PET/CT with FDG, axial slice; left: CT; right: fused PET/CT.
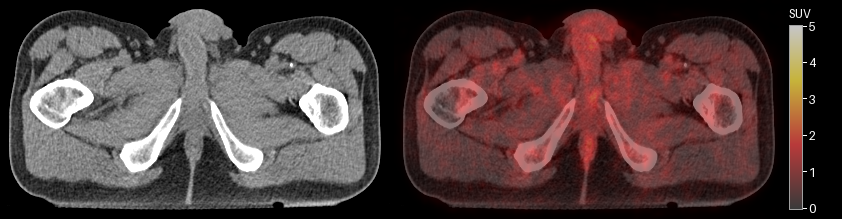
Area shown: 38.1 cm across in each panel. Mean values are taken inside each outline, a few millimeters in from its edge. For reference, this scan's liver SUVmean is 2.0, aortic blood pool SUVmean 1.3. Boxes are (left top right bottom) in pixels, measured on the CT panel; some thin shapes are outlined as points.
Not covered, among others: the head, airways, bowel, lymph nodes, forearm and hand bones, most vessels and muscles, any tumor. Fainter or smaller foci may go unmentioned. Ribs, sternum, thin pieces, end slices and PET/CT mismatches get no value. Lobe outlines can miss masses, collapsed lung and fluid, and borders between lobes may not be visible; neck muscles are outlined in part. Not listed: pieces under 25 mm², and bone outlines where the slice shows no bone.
Pelvic level.
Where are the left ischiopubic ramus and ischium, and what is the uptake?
Outline 210,102 214,102 226,126 241,144 262,153 262,162 257,169 246,172 230,159 212,116; mean SUV 1.2.
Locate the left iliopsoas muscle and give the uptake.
At (288 72 309 90); mean SUV 0.9.
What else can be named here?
Right ischiopubic ramus and ischium: outline 178,99 179,112 163,137 156,159 145,169 131,172 120,158 124,145 145,139; mean SUV 1.1
Left femur: (299 83 348 135); mean SUV 0.9
Left gluteus maximus: (248 135 359 184); mean SUV 0.5
Right gluteus maximus: (28 125 132 184); mean SUV 0.5
Right iliopsoas muscle: (80 60 110 84); mean SUV 1.0
Right femur: (30 79 93 128); mean SUV 0.7